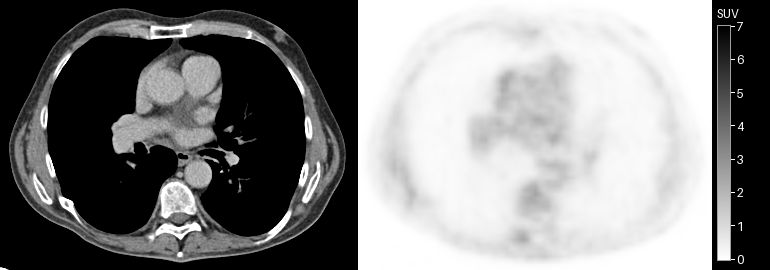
18F-FDG PET/CT, axial view; left: CT; right: PET, darker meaning more uptake.
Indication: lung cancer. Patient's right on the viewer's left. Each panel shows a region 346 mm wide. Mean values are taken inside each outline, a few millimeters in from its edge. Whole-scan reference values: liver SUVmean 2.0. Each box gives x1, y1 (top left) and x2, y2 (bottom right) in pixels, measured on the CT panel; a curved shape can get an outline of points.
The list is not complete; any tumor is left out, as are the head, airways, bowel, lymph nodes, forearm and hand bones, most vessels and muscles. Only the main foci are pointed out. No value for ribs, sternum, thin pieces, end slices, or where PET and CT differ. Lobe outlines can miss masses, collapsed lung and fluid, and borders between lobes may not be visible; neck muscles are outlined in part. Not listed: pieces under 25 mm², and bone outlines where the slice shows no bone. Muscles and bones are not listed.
Thoracic level.
The left lower lobe is at x1=202 y1=158 x2=301 y2=234, SUVmean 0.3, well below the liver. Right lower lobe, x1=61 y1=146 x2=176 y2=233, SUVmean 0.3, well below the liver. Right middle lobe x1=77 y1=60 x2=139 y2=142: SUVmean 0.3, well below the liver. Left upper lobe x1=182 y1=35 x2=304 y2=166: SUVmean 0.2, well below the liver. Right upper lobe outline 94,38 170,40 170,43 141,69 124,60 103,59 82,70 76,80 77,105 88,122 111,144 111,149 79,176 60,183 49,152 49,100 63,67 80,47: SUVmean 0.2, well below the liver. Left atrium: x1=177 y1=129 x2=187 y2=139. The right atrium is at x1=134 y1=70 x2=148 y2=97. Aorta, x1=146 y1=70 x2=182 y2=103 and x1=185 y1=160 x2=211 y2=188, SUVmean 1.5, below the liver. Main pulmonary artery x1=182 y1=56 x2=219 y2=96: SUVmean 1.4, below the liver. The pulmonary artery is at x1=123 y1=124 x2=154 y2=143 and x1=229 y1=153 x2=239 y2=163.